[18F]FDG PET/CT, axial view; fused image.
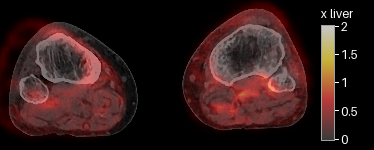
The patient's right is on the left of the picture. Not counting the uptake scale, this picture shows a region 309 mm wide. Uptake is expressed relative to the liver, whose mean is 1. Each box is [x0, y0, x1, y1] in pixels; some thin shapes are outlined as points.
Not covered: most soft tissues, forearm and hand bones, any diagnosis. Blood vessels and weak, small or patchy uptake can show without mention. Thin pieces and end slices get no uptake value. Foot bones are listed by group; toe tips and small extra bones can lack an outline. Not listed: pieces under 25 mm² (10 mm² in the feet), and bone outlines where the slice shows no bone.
Level of the knees.
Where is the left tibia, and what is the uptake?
At [209, 24, 284, 84]; mean uptake 0.1 times the liver's.
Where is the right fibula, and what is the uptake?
At [19, 76, 47, 102]; mean uptake 0.3 times the liver's.
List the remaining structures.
Left fibula: [268, 65, 296, 92]; mean uptake 0.1 times the liver's away from the focus
Right tibia: [34, 31, 101, 84]; mean uptake 0.2 times the liver's
There is a focus of increased uptake at the edge of the left fibula (peak uptake 0.9 times the liver's mean), at [268, 82, 275, 91]. Blood vessels and other physiologic uptake can look like this, as can disease.